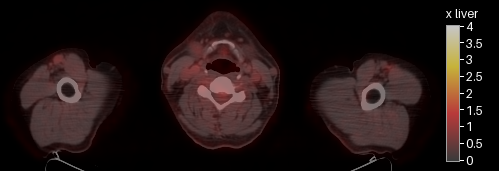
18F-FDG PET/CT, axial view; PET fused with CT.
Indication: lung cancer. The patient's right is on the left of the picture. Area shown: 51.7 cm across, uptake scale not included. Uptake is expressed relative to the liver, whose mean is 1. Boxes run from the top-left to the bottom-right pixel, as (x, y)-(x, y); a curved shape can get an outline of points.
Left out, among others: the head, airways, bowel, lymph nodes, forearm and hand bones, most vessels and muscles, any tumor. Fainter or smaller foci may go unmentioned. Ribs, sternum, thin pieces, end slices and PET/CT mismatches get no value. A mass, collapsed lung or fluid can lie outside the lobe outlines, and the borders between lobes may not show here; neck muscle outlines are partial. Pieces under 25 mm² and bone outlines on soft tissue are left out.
Level of the middle cervical spine.
[{"structure": "left humerus", "location": "(362, 83)-(385, 109)", "uptake": "mean uptake 0.2 times the liver's"}, {"structure": "right humerus", "location": "(57, 77)-(79, 102)", "uptake": "mean uptake 0.2 times the liver's"}, {"structure": "cervical vertebrae (parts of two levels)", "location": "(215, 77)-(229, 85) and outline (214, 81) (221, 89) (232, 86) (234, 93) (243, 91) (244, 98) (241, 101) (232, 101) (218, 109) (208, 97) (198, 93) (199, 86) (203, 86) (219, 105) (229, 101) (233, 96) (232, 93) (210, 89) (210, 84)"}]